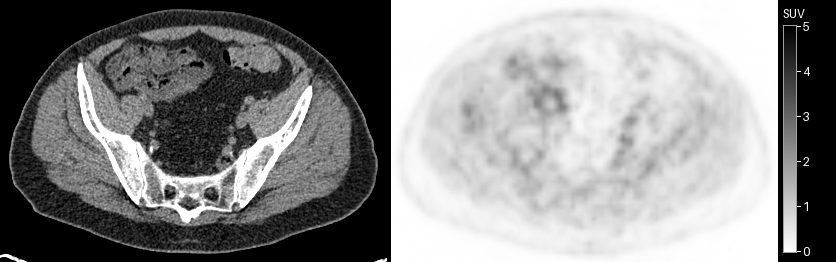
18F-FDG PET/CT, axial view; CT on the left, PET in inverted gray scale on the right.
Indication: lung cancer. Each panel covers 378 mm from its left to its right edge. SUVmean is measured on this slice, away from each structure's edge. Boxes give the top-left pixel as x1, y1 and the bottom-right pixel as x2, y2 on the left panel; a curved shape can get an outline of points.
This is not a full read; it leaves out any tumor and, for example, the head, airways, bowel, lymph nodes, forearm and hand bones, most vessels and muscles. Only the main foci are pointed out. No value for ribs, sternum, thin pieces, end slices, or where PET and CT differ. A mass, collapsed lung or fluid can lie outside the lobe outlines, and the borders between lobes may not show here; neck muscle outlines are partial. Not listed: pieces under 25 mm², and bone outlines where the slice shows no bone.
The slice passes through the pelvis.
Anatomy and uptake:
Left iliac artery: x1=245 y1=96 x2=254 y2=104
Right iliac artery: x1=139 y1=93 x2=146 y2=99
Left iliac vein: x1=236 y1=111 x2=247 y2=127
Right iliac vein: x1=144 y1=100 x2=154 y2=116
Left deep back muscles: x1=201 y1=213 x2=217 y2=223
Right deep back muscles: x1=153 y1=207 x2=180 y2=223; SUVmean 0.7
Left gluteus maximus: outline 328,176 335,177 337,184 323,195 258,220 241,218 245,211 260,204 278,188; SUVmean 0.7
Right gluteus maximus: outline 47,167 67,168 104,185 132,202 138,216 113,212 59,186 47,175; SUVmean 0.7
Left gluteus medius: x1=270 y1=94 x2=347 y2=184; SUVmean 0.8
Right gluteus medius: outline 56,82 63,87 61,115 67,132 79,144 106,160 112,168 112,178 99,178 73,164 53,163 42,158 34,147 34,125 42,97; SUVmean 0.8
Left gluteus minimus: outline 318,91 326,93 327,98 314,133 294,152 285,152 304,123 313,93; SUVmean 1.1
Right gluteus minimus: outline 68,74 73,76 81,121 100,144 100,149 82,141 68,123 64,101 64,80; SUVmean 1.3
Left iliopsoas: x1=247 y1=74 x2=307 y2=136; SUVmean 0.8
Right iliopsoas: x1=88 y1=73 x2=143 y2=132; SUVmean 1.0
Left ilium: outline 308,87 311,87 311,99 297,133 278,154 257,192 241,206 236,187 247,151 287,121; SUVmean 1.2
Right ilium: outline 79,64 100,121 114,133 126,134 135,144 143,182 137,203 131,200 121,183 104,145 90,132 82,118; SUVmean 1.3
Sacrum: x1=138 y1=147 x2=244 y2=223; SUVmean 1.0